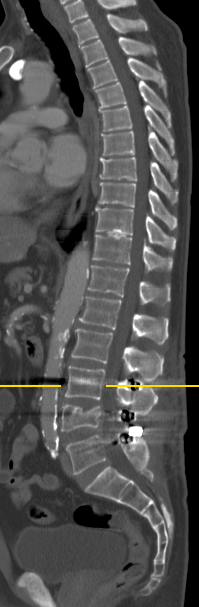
Sagittal CT along the spine; the yellow line, broken over the vertebra, marks the level of the next picture.
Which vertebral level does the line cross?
Level: L3.
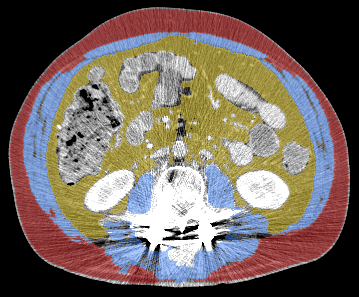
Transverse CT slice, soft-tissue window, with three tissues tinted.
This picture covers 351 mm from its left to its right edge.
Body composition at L3:
Red: subcutaneous fat, 159 cm²
Yellow: visceral fat, 178 cm²
Blue: skeletal muscle, 131 cm²